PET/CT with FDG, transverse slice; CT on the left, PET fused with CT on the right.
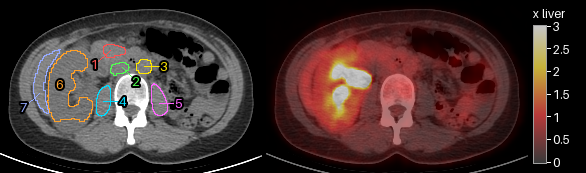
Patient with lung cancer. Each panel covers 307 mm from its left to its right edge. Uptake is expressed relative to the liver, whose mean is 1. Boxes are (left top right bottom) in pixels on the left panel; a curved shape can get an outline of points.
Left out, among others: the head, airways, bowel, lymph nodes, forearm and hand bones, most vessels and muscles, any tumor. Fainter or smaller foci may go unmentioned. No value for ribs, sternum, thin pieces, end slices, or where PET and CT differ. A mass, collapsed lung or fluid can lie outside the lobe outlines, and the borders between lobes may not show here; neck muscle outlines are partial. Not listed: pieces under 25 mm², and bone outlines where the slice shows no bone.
Abdominal level.
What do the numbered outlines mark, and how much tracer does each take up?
1: pancreas
2: inferior vena cava
3: aorta
4: right psoas, mean uptake 0.5 times the liver's
5: left psoas, mean uptake 0.3 times the liver's
6: right kidney, mean uptake 1.6 times the liver's
7: liver, mean uptake on this slice 0.9 times the whole liver's mean
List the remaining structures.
Left deep back muscles: (136 124 183 150); mean uptake 0.3 times the liver's
Right deep back muscles: (78 123 125 151); mean uptake 0.4 times the liver's
Vertebrae (parts of two levels): (114 74 147 125) and (119 116 142 143); mean uptake 0.9 times the liver's
Increased uptake in or close to the right kidney lies at (64 61 105 115); peak above 3 times the liver's mean, the top of the scale.